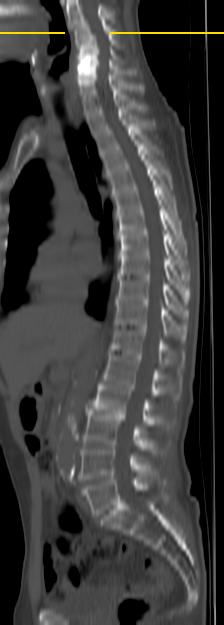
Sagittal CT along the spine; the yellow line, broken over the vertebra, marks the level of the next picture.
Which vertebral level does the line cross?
The line crosses the C3 vertebral body.
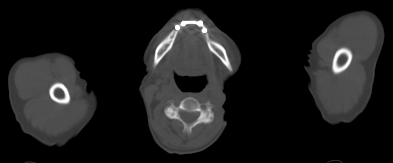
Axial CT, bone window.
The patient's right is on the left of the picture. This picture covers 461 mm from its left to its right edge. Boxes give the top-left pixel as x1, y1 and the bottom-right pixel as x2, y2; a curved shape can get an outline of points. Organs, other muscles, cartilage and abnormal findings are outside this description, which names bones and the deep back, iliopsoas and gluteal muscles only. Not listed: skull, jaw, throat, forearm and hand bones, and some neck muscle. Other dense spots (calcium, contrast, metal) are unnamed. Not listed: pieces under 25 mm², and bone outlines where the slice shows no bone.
The C3 vertebra is at x1=178 y1=97 x2=213 y2=123 and x1=165 y1=109 x2=191 y2=133 and x1=168 y1=100 x2=176 y2=105. Part of C4: x1=195 y1=112 x2=205 y2=124 and x1=167 y1=107 x2=177 y2=115. Left humerus at x1=332 y1=46 x2=352 y2=73. Right humerus at x1=49 y1=82 x2=69 y2=104.